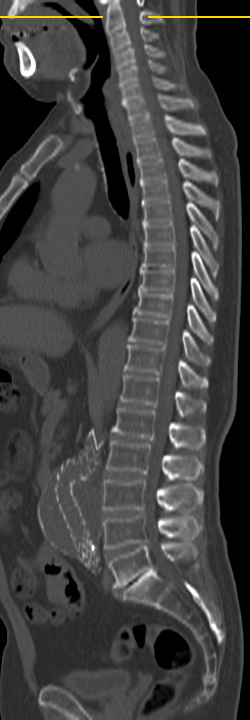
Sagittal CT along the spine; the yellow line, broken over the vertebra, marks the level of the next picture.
The line runs through the body of C2.
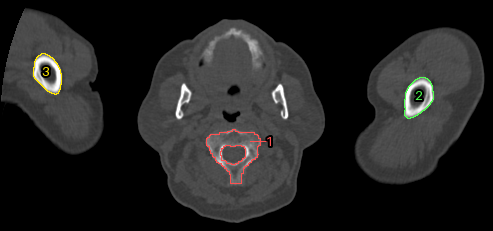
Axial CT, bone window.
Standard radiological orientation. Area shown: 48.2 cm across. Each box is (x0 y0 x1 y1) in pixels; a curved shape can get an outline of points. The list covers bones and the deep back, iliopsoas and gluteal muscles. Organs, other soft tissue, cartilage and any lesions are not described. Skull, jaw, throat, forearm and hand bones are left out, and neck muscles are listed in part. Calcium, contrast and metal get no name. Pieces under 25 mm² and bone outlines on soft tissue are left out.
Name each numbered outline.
1: C2
2: left humerus
3: right humerus